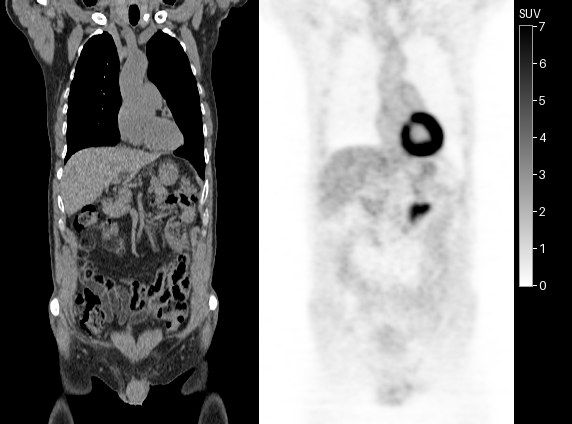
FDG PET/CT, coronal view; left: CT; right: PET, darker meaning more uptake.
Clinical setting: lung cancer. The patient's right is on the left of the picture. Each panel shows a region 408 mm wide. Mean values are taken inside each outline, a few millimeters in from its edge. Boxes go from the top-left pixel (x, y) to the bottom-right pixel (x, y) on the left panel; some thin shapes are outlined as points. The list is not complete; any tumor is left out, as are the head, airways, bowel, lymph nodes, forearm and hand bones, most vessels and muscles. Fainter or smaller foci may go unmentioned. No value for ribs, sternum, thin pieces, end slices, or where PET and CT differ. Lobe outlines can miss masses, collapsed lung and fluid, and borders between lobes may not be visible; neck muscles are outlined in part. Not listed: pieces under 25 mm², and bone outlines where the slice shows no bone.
The plane lies in the middle of the trunk.
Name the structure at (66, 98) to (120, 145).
Right middle lobe, SUVmean 0.3.
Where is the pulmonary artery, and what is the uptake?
At (142, 83) to (161, 108); SUVmean 1.7.
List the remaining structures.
Myocardium: outline (155, 116) (172, 118) (178, 124) (184, 133) (182, 145) (172, 151) (159, 151) (145, 143) (143, 128) (146, 129) (152, 142) (159, 146) (172, 146) (180, 138) (176, 128) (166, 121) (159, 121); above SUV 7, the top of the scale
Right upper lobe: (68, 32) to (119, 98); SUVmean 0.3
Left thyroid lobe: (138, 0) to (146, 25)
Left clavicle: (155, 11) to (166, 23); SUVmean 0.8
Left ilium: (209, 295) to (216, 309)
Left ventricle: (145, 116) to (179, 145); SUVmean 4.7
Stomach: (157, 159) to (177, 185); SUVmean 2.4
Right thyroid lobe: (117, 0) to (128, 25); SUVmean 1.3
Right clavicle: (92, 13) to (105, 23); SUVmean 0.7
Right ribs: (93, 30) to (101, 35) and (77, 47) to (81, 53) and (70, 69) to (74, 80) and (63, 88) to (68, 97) and (63, 105) to (66, 113) and (63, 122) to (65, 132) and (62, 144) to (65, 157) and (57, 167) to (61, 177) and (58, 195) to (62, 209)
Right humerus: (37, 0) to (45, 5)
Left upper lobe: (146, 30) to (203, 140); SUVmean 0.3
Left ribs: (162, 28) to (174, 37) and (180, 43) to (184, 50) and (190, 66) to (195, 74) and (197, 84) to (201, 93) and (199, 103) to (203, 113) and (203, 126) to (205, 134) and (204, 148) to (207, 162) and (202, 180) to (207, 202) and (204, 208) to (207, 215)
Right lower lobe: outline (84, 133) (105, 133) (118, 140) (115, 143) (84, 145) (73, 151) (65, 160) (67, 146) (71, 146) (75, 139); SUVmean 0.2
Portal and splenic vein: (118, 188) to (130, 194) and (112, 178) to (118, 183) and (147, 188) to (152, 192)
Pancreas: (106, 195) to (130, 217) and (151, 178) to (167, 194); SUVmean 2.1
Right ilium: (49, 298) to (58, 314)
Right atrium: (115, 103) to (142, 143); SUVmean 1.6
Left lower lobe: (173, 135) to (203, 177); SUVmean 0.4
Aorta: (119, 53) to (147, 117); SUVmean 1.6
Liver: (61, 146) to (158, 215); SUVmean 2.1
Further areas of uptake in the abdomen or pelvis: (150, 203) to (170, 220); peak above SUV 7, the top of the scale.